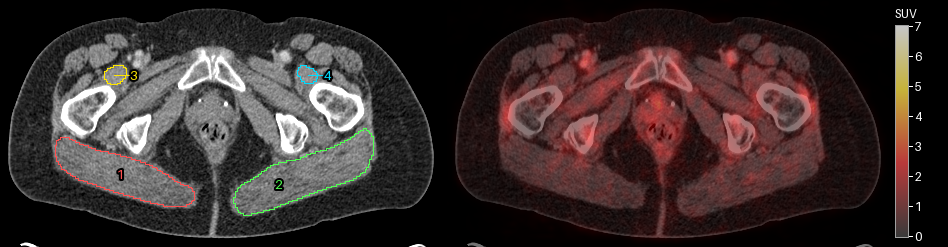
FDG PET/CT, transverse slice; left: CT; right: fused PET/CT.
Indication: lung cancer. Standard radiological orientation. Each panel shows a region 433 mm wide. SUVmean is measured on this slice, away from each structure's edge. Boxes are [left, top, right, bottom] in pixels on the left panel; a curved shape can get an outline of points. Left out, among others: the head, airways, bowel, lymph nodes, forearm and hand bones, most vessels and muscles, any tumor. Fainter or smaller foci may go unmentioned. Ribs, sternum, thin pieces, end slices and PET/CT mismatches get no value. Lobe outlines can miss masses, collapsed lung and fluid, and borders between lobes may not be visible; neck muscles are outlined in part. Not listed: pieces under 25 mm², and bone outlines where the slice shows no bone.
Pelvis.
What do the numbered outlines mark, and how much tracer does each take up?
1: right gluteus maximus, SUVmean about 0.7
2: left gluteus maximus, SUVmean about 0.8
3: right iliopsoas, SUVmean about 0.9
4: left iliopsoas, SUVmean about 1.1
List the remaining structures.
Left ischium: [277, 113, 306, 152]; SUVmean about 1.4
Left pubic bone: [213, 53, 245, 92]; SUVmean about 1.5
Right ischium: [116, 114, 149, 153]; SUVmean about 1.5
Right pubic bone: [178, 50, 211, 89]; SUVmean about 1.2
Left femur: [309, 83, 363, 130]; SUVmean about 0.7
Right femur: [61, 85, 115, 136]; SUVmean about 0.7